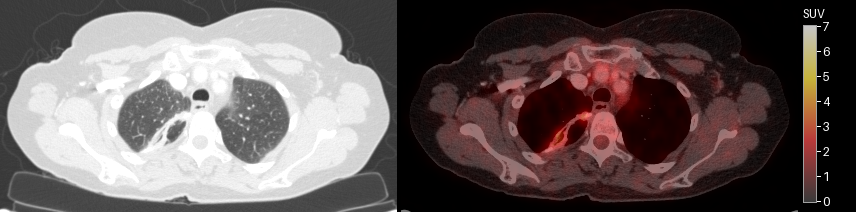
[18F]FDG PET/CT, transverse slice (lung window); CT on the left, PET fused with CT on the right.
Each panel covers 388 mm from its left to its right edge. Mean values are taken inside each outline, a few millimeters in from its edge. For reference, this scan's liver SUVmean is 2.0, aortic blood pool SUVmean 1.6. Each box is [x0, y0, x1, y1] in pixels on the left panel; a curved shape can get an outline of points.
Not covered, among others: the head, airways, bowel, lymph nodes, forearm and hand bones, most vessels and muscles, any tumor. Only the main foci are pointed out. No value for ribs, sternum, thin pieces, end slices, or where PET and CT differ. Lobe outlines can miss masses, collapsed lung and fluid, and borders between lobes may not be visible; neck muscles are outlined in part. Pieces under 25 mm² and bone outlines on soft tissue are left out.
Thoracic level.
| Structure | Location | Uptake |
|---|---|---|
| left upper lobe | [215, 77, 288, 162] | SUVmean about 0.5, well below the liver |
| right upper lobe | [118, 80, 189, 151] | SUVmean about 0.6, well below the liver |
| left deep back muscles | [203, 157, 226, 175] | SUVmean about 0.6 |
| right deep back muscles | [163, 154, 194, 175] | SUVmean about 0.7 |
| right clavicle | [160, 51, 180, 70] | SUVmean about 1.1 |
| left scapula | outline 321,129 333,130 335,133 332,137 322,139 309,156 288,172 288,185 261,185 307,155 | - |
| right scapula | outline 65,123 78,126 96,152 124,166 135,179 118,175 112,182 102,180 98,161 75,138 59,131 | SUVmean about 0.8 |
| sternum | [178, 45, 229, 63] | - |
| vertebra | [178, 114, 228, 165] | SUVmean about 1.4 |
| right ribs | [140, 72, 159, 87] and [112, 97, 122, 107] and [109, 123, 116, 134] and [123, 152, 145, 164] | - |
| left ribs | [247, 68, 259, 78] and [277, 83, 288, 96] and [289, 115, 296, 130] and [216, 133, 221, 143] and [243, 163, 271, 171] | - |
A focus of increased uptake lies in the chest, right of the midline, next to the right upper lobe, at [152, 131, 161, 144]; peak SUV 3.2 in this picture. A focus of increased uptake lies in the chest, right of the midline, next to the right upper lobe, at [180, 114, 185, 119]; peak SUV 3.0 in this picture.